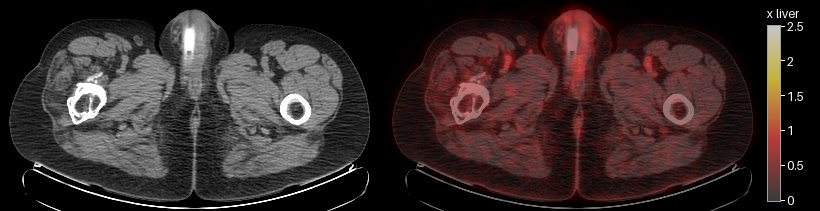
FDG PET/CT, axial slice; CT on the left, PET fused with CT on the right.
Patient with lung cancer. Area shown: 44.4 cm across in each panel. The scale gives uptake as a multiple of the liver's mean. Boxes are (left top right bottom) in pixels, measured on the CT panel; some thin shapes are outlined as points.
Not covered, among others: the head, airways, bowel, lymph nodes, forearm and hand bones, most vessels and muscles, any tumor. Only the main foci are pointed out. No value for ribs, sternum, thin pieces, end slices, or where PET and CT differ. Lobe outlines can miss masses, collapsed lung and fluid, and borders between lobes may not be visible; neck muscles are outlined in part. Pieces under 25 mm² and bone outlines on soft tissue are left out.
Level of the upper thighs, below the pelvic bones.
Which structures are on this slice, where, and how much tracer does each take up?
Left gluteus maximus (225 135 317 176): mean uptake 0.3 times the liver's. Right gluteus maximus (59 131 161 175): mean uptake 0.3 times the liver's. Left femur (280 93 310 124): mean uptake 0.3 times the liver's. The right femur is at (67 81 106 123), mean uptake 0.4 times the liver's.